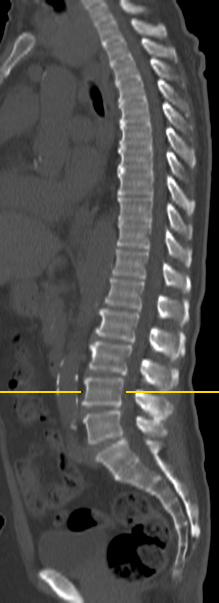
The yellow line on this side view shows where the following axial slice lies.
Level: L4.
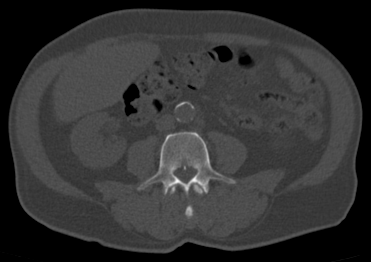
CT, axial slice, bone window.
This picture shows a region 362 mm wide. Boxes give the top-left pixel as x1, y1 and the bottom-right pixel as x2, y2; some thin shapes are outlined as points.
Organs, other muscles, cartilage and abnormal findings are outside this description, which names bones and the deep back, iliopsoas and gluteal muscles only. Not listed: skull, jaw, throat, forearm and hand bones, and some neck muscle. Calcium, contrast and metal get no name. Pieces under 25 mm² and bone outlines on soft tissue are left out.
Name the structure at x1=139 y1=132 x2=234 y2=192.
L4.
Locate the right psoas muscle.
At x1=128 y1=138 x2=156 y2=176.
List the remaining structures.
Right paraspinal muscles: x1=114 y1=189 x2=184 y2=237
Part of L3: x1=186 y1=206 x2=191 y2=216 and x1=194 y1=186 x2=202 y2=192
Left paraspinal muscles: x1=195 y1=184 x2=262 y2=232
Left psoas muscle: x1=211 y1=132 x2=244 y2=172